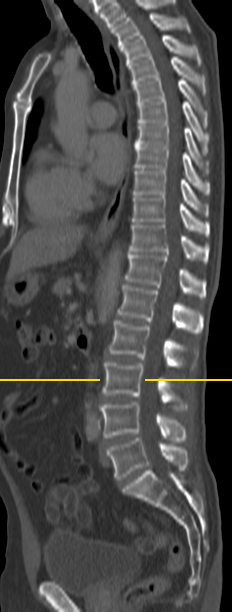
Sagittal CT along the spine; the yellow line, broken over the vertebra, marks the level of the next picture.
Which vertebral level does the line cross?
The line crosses the L3 vertebral body.
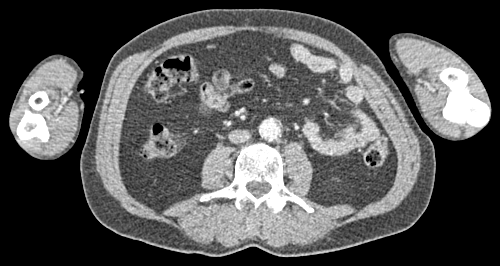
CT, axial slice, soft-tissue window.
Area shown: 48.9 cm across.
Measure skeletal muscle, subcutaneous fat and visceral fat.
Visceral fat: 230 cm²
Skeletal muscle: 174 cm², mean density 41 HU
Subcutaneous fat: 128 cm²